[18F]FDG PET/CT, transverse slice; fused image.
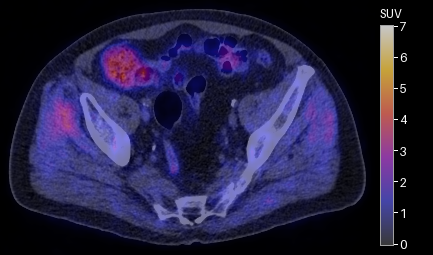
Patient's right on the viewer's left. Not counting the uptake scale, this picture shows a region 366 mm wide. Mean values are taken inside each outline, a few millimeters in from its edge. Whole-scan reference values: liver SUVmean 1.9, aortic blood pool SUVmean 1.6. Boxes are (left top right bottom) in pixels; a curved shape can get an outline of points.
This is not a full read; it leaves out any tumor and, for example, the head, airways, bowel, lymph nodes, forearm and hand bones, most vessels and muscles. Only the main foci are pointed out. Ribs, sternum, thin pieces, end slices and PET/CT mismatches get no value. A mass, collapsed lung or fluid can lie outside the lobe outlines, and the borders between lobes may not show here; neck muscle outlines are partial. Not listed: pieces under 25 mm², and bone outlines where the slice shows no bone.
Pelvis.
The left iliac artery is at (232 99 237 106). Right iliac artery: (141 97 149 106). Left iliac vein: (229 111 237 124). Right iliac vein at (140 108 149 120). Left gluteus maximus outline 327,161 333,162 336,173 333,183 326,189 272,207 243,223 230,223 229,214 235,208 270,184 311,171: SUVmean about 1.1. The right gluteus maximus is at outline 38,164 128,194 151,211 154,224 140,226 114,213 49,197 33,184 32,173, SUVmean about 0.9. Left gluteus medius, (267 93 334 177), SUVmean about 1.4. Right gluteus medius, (33 99 85 172) and (103 174 114 181), SUVmean about 1.5. Left gluteus minimus outline 310,79 316,82 320,93 308,123 293,143 277,150 278,142 300,109 304,87: SUVmean about 1.4. Right gluteus minimus, outline 61,93 68,93 74,99 83,132 105,154 106,161 84,152 70,138 64,126, SUVmean about 2.0. The left iliopsoas is at (237 70 296 129), SUVmean about 0.9. Right iliopsoas, outline 80,77 102,85 136,105 137,118 132,127 123,129 113,120 91,93 78,86 76,82, SUVmean about 0.9. Left ilium outline 301,65 313,68 314,72 303,87 293,120 265,161 251,174 248,184 240,192 235,192 249,161 247,142 250,134 268,121 280,106 287,91 294,86: SUVmean about 1.1. Right ilium (80 93 129 164): SUVmean about 1.2. The sacrum is at outline 232,184 236,195 223,217 212,213 197,223 198,214 190,210 186,214 188,223 181,223 174,215 161,220 153,207 160,205 164,210 176,211 178,199 205,196 203,206 209,211 217,206, SUVmean about 0.8.